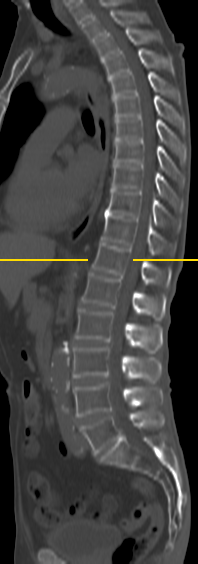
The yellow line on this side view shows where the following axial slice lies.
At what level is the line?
The slice is at T12.
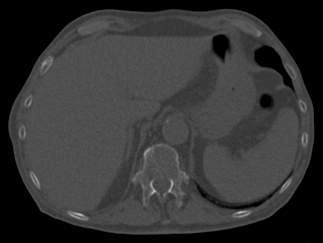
Transverse CT slice, bone window.
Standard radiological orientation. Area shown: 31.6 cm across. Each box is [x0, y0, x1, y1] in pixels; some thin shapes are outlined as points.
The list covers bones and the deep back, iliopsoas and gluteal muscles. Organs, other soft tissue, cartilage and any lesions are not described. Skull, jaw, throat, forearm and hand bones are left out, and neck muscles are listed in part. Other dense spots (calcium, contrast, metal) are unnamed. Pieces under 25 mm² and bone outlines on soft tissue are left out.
On this slice:
- T12 vertebra: [135, 143, 185, 206]
- Left 7th rib: [284, 63, 296, 78]
- Left 8th rib: [298, 99, 305, 111]
- Left 9th rib: [301, 132, 306, 145]
- Left 10th rib: [280, 178, 291, 192]
- Left 11th rib: [232, 210, 251, 217]
- Right 7th rib: [41, 56, 52, 72]
- Right 8th rib: [24, 95, 31, 106]
- Right 9th rib: [18, 124, 25, 138]
- Right 10th rib: [29, 170, 39, 188]
- Right 11th rib: [67, 210, 88, 219]
- Left deep back muscles: [169, 201, 220, 222]
- Right deep back muscles: [109, 203, 159, 223]